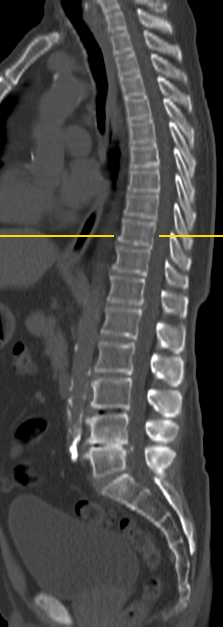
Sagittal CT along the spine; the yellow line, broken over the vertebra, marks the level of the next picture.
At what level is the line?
The line crosses the T10 vertebral body.
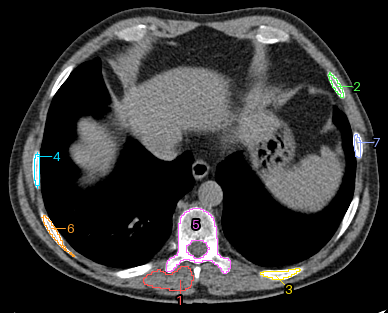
Transverse CT slice, soft-tissue window.
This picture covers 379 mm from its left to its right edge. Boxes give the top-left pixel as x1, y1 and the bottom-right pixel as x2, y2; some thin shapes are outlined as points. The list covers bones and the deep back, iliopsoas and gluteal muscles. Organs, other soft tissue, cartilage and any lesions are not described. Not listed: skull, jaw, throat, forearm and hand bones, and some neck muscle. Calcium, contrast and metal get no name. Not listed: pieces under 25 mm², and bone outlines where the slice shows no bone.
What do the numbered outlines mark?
1: right deep back muscles
2: left 7th rib
3: left 10th rib
4: right 8th rib
5: T10 vertebra
6: right 9th rib
7: left 8th rib
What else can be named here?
Part of T9: x1=194 y1=266 x2=199 y2=276
Left 9th rib: x1=337 y1=198 x2=357 y2=239
Right 7th rib: x1=50 y1=66 x2=71 y2=96
Right 10th rib: x1=117 y1=265 x2=151 y2=277
Left deep back muscles: x1=201 y1=266 x2=257 y2=291